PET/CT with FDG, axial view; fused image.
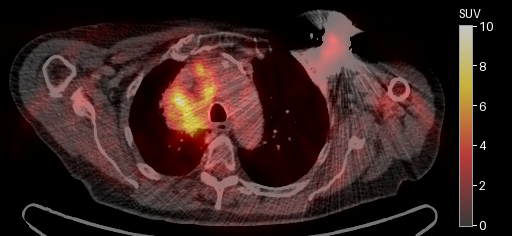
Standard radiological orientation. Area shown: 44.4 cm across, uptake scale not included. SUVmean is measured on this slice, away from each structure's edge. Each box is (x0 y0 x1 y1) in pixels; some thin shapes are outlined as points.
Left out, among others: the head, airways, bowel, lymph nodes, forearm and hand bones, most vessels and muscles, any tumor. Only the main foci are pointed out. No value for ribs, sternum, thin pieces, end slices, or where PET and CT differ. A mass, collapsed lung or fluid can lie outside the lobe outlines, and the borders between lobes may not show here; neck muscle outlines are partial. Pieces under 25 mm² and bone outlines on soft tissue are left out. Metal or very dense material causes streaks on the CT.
Chest.
[{"structure": "left lower lobe", "location": "outline 240,158 256,169 273,176 281,185 271,186 257,182 242,166"}, {"structure": "right lower lobe", "location": "(162 160 198 174)"}, {"structure": "left upper lobe", "location": "(239 50 327 185)", "uptake": "SUVmean 0.7"}, {"structure": "right upper lobe", "location": "outline 167,61 181,65 155,102 154,136 160,146 174,156 190,158 201,155 192,162 159,171 140,152 134,140 130,116 143,79", "uptake": "SUVmean 0.7"}, {"structure": "aorta", "location": "(213 64 261 146)", "uptake": "SUVmean 1.9"}, {"structure": "left deep back muscles", "location": "(224 187 252 206)", "uptake": "SUVmean 0.9"}, {"structure": "right deep back muscles", "location": "(182 183 215 203)", "uptake": "SUVmean 1.1"}, {"structure": "left humerus", "location": "(387 77 409 101)", "uptake": "SUVmean 1.8"}, {"structure": "right humerus", "location": "(42 55 76 97)", "uptake": "SUVmean 0.6"}, {"structure": "left scapula", "location": "outline 355,134 364,137 364,142 359,148 350,151 337,184 328,192 320,192 310,198 311,193 326,184 339,171 349,141"}, {"structure": "right scapula", "location": "outline 80,87 93,107 101,146 137,183 135,189 98,147 91,119 74,110 71,96"}, {"structure": "sternum", "location": "(197 29 259 50)"}, {"structure": "vertebrae (parts of three levels)", "location": "(216 136 229 140) and (205 139 233 169) and outline 204,173 212,176 217,181 236,180 236,182 224,187 218,209 214,206 217,202 217,190 202,179 and (225 176 235 180) and (239 187 250 192)", "uptake": "SUVmean 1.6"}, {"structure": "right ribs", "location": "(162 49 183 60) and (127 76 141 97) and (125 127 132 145) and (139 164 161 179)"}, {"structure": "left ribs", "location": "(291 52 313 80) and (327 103 334 125) and (317 144 329 163) and (241 180 306 195)"}]
Increased uptake in the chest, right of the midline, next to the aorta covers (166 61 217 144) (peak SUV 9.1 in this picture).